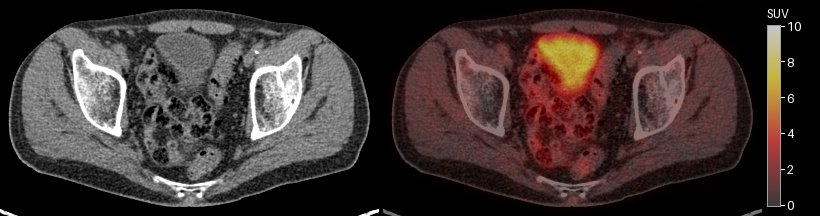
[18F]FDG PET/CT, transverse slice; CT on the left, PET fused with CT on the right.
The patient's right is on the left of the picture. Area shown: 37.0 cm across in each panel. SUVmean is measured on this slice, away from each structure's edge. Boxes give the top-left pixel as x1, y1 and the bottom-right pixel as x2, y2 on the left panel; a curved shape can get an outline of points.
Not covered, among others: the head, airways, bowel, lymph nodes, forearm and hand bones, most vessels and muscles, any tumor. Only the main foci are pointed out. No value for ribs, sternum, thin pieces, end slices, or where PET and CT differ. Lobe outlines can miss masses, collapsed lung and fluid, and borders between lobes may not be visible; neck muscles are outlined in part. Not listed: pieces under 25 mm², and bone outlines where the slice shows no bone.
The slice passes through the pelvis.
The bladder is at x1=156 y1=33 x2=214 y2=88, SUV up to 7.9 here. Left external iliac artery at x1=252 y1=42 x2=264 y2=54. The right external iliac artery is at x1=112 y1=44 x2=124 y2=54. Left external iliac vein: x1=243 y1=50 x2=254 y2=66. The right external iliac vein is at x1=120 y1=53 x2=128 y2=67. Left gluteus maximus, outline 348,119 350,129 338,149 280,164 244,183 226,184 229,175 243,162 283,142 325,132, mean SUV 0.7. Right gluteus maximus, outline 26,118 48,132 84,136 124,156 147,173 159,188 149,188 87,161 37,151 26,134, mean SUV 0.8. Left gluteus medius x1=302 y1=61 x2=348 y2=134: mean SUV 0.9. The right gluteus medius is at x1=21 y1=59 x2=64 y2=132, mean SUV 1.0. Left gluteus minimus x1=291 y1=56 x2=325 y2=126: mean SUV 1.0. Right gluteus minimus, x1=48 y1=53 x2=84 y2=121, mean SUV 1.1. Left iliopsoas muscle, x1=255 y1=33 x2=310 y2=64, mean SUV 1.0. Right iliopsoas muscle x1=65 y1=32 x2=119 y2=69: mean SUV 1.0. Left iliac bone and acetabulum, x1=251 y1=55 x2=301 y2=138, mean SUV 0.8. Right iliac bone and acetabulum, x1=72 y1=50 x2=125 y2=135, mean SUV 0.8. Sacrum: outline 155,176 180,184 190,185 209,181 214,181 214,183 202,189 201,195 198,195 199,189 193,191 175,189 162,180 155,180.